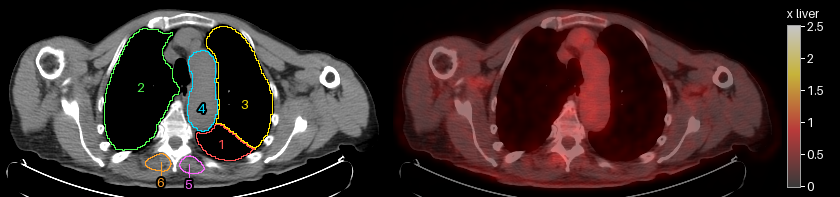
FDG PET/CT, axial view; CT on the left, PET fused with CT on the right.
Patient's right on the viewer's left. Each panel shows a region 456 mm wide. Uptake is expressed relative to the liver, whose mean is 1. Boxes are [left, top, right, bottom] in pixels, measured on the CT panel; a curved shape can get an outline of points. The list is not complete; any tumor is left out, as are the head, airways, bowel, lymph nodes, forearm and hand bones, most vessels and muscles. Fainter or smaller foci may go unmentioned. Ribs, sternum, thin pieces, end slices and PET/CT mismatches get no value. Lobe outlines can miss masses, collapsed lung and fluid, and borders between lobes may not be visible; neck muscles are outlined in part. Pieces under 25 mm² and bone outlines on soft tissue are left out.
The slice passes through the chest.
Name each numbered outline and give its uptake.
1: left lower lobe, mean uptake 0.3 times the liver's
2: right upper lobe, mean uptake 0.2 times the liver's
3: left upper lobe, mean uptake 0.2 times the liver's
4: aorta, mean uptake 0.8 times the liver's
5: left deep back muscles, mean uptake 0.5 times the liver's
6: right deep back muscles, mean uptake 0.6 times the liver's
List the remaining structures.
Left humerus: [320, 66, 339, 87]; mean uptake 0.3 times the liver's
Right humerus: [36, 46, 64, 78]; mean uptake 0.3 times the liver's
Left scapula: outline 299,116 304,119 305,128 296,132 291,137 279,155 265,161 266,158 276,154 284,146
Right scapula: outline 64,99 68,102 76,102 83,141 89,151 102,161 102,165 93,159 84,148 76,122 64,109
Sternum: [164, 13, 213, 27]
Vertebrae (parts of two levels): [162, 103, 186, 126] and [156, 127, 190, 167]; mean uptake 0.7 times the liver's
Right ribs: [107, 39, 125, 74] and [99, 98, 103, 111] and [98, 125, 104, 133] and [158, 126, 162, 136] and [100, 142, 109, 150] and [113, 151, 129, 161]
Left ribs: [242, 31, 253, 47] and [270, 83, 276, 97] and [271, 114, 277, 125] and [264, 136, 272, 145] and [247, 152, 260, 163] and [205, 160, 220, 167]